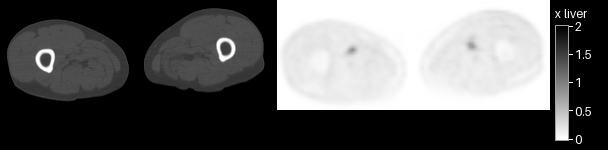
PET/CT with FDG, axial slice (bone window); CT on the left, PET in inverted gray scale on the right.
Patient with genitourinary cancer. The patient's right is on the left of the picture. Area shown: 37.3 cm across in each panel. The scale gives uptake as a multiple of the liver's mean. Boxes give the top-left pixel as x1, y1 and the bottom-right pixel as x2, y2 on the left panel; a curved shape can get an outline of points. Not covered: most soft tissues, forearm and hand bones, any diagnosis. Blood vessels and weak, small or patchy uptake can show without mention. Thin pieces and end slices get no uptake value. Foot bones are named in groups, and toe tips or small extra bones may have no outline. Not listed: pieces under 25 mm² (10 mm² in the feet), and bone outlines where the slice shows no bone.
Thigh level.
Left femur, x1=216 y1=36 x2=235 y2=62, about 0.1 x liver. Right femur x1=35 y1=48 x2=54 y2=73: about 0.1 x liver.